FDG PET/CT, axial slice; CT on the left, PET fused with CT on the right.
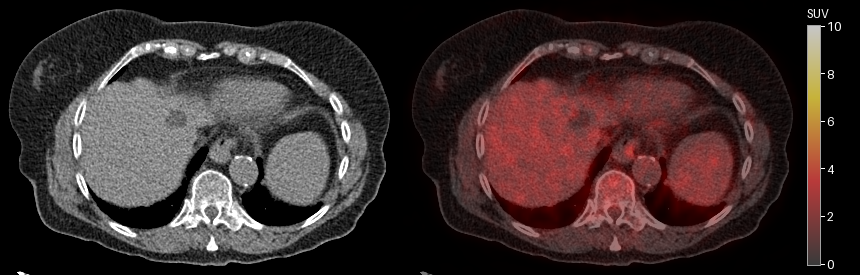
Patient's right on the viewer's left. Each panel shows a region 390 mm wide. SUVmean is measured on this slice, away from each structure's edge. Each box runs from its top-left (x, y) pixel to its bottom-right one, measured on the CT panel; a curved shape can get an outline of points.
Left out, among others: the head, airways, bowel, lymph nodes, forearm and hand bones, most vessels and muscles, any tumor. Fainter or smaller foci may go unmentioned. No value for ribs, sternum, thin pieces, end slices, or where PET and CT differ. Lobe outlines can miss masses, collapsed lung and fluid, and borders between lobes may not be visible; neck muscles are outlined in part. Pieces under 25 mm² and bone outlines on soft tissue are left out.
Level of the lung bases and upper abdomen.
Anatomy and uptake:
Liver: (83, 79) to (211, 206); mean SUV 2.3
Lower lobe of the left lung: outline (258, 157) (262, 164) (262, 183) (272, 196) (295, 207) (311, 207) (320, 202) (319, 209) (304, 220) (291, 224) (264, 224) (255, 220) (244, 206) (243, 194) (250, 193) (257, 183) (260, 175); mean SUV 1.0
Lower lobe of the right lung: outline (201, 148) (207, 152) (188, 179) (182, 201) (167, 223) (156, 227) (126, 226) (107, 215) (92, 195) (121, 208) (147, 207) (162, 201) (180, 186) (186, 167); mean SUV 1.2
Middle lobe of the right lung: (112, 67) to (125, 79)
Spleen: (266, 133) to (328, 203); mean SUV 2.1
Heart muscle: (260, 94) to (291, 123)
Right ventricle: (212, 77) to (283, 115); mean SUV 1.4
Aorta: (229, 156) to (257, 186); mean SUV 1.7
IVC: (183, 128) to (197, 152)
Left paraspinal muscles: (218, 230) to (273, 250); mean SUV 0.9
Right paraspinal muscles: (149, 227) to (207, 249); mean SUV 0.9
Sternum: (201, 53) to (216, 59)
Vertebrae (parts of two levels): (186, 170) to (240, 230) and (208, 234) to (216, 250); mean SUV 2.4
Right ribs: (98, 48) to (136, 89) and (75, 100) to (85, 126) and (74, 134) to (80, 158) and (77, 174) to (88, 198) and (170, 201) to (190, 226) and (111, 223) to (136, 236)
Left ribs: (284, 57) to (313, 86) and (331, 96) to (342, 113) and (341, 122) to (350, 143) and (338, 157) to (347, 178) and (232, 203) to (262, 228) and (301, 207) to (327, 227)